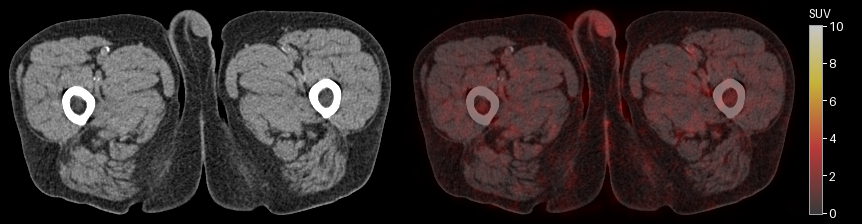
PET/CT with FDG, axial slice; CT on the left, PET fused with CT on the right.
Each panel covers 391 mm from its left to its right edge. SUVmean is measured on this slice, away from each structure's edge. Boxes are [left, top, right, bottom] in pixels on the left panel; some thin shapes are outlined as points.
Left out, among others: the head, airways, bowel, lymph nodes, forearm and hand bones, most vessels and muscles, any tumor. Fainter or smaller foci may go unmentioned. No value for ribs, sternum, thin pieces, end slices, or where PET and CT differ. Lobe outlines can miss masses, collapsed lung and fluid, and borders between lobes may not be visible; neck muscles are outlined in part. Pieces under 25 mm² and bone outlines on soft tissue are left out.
Upper thighs.
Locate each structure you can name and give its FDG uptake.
Left gluteus maximus, [290, 138, 340, 184], SUVmean 0.7. Right gluteus maximus, [66, 148, 128, 192], SUVmean 0.6. Left femur [309, 78, 340, 117]: SUVmean 1.2. Right femur [62, 86, 94, 124]: SUVmean 1.1.